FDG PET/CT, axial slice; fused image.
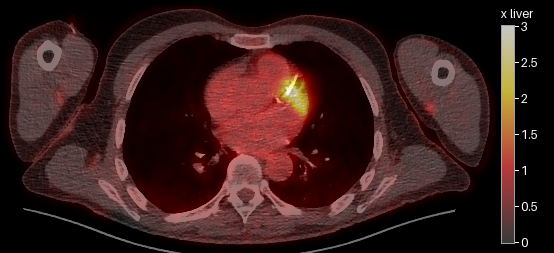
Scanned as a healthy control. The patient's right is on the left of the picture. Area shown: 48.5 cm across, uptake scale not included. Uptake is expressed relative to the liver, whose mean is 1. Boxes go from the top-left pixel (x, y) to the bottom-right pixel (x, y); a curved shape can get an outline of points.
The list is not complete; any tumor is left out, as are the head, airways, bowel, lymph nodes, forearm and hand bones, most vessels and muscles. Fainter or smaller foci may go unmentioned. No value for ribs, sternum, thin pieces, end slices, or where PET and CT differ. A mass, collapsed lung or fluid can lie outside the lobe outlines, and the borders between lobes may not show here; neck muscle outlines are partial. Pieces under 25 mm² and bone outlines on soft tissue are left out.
The slice passes through the chest.
Anatomy and uptake:
Left lower lobe: (269, 141) to (371, 207); mean uptake 0.4 times the liver's
Right lower lobe: (124, 139) to (235, 212); mean uptake 0.3 times the liver's
Right middle lobe: (124, 50) to (218, 148); mean uptake 0.2 times the liver's
Left upper lobe: (274, 43) to (373, 152); mean uptake 0.2 times the liver's
Right upper lobe: (167, 36) to (244, 63); mean uptake 0.1 times the liver's
Myocardium: (282, 91) to (301, 110); peak uptake 2.8 times the liver's mean
Left atrium: (224, 113) to (289, 150); mean uptake 0.8 times the liver's
Right atrium: (205, 68) to (232, 119); mean uptake 0.9 times the liver's
Right ventricle: (255, 54) to (291, 87); mean uptake 0.9 times the liver's
Aorta: (232, 78) to (259, 109) and (265, 153) to (293, 181); mean uptake 0.8 times the liver's
Left deep back muscles: (250, 208) to (289, 229); mean uptake 0.4 times the liver's
Right deep back muscles: (205, 210) to (240, 229); mean uptake 0.3 times the liver's
Left humerus: (431, 60) to (454, 85); mean uptake 0.1 times the liver's
Right humerus: (37, 41) to (61, 70); mean uptake 0.2 times the liver's
Left scapula: (357, 176) to (395, 211)
Right scapula: outline (100, 180) (109, 183) (116, 190) (123, 203) (134, 211) (139, 218) (135, 219) (110, 197) (99, 184)
Sternum: (232, 34) to (271, 48)
Vertebrae (parts of two levels): (228, 156) to (258, 173) and (228, 185) to (241, 203) and (250, 188) to (263, 201) and (233, 202) to (260, 223)
Right ribs: (125, 67) to (144, 99) and (116, 120) to (124, 146) and (115, 159) to (126, 178) and outline (224, 183) (228, 186) (228, 193) (206, 216) (183, 221) (167, 220) (172, 214) (184, 213) (204, 205) (221, 190) and (128, 187) to (146, 209)
Left ribs: (359, 77) to (377, 115) and (373, 131) to (381, 158) and (361, 171) to (374, 189) and outline (265, 182) (278, 199) (294, 207) (298, 213) (282, 213) (262, 192) (261, 187) and (330, 194) to (352, 215)